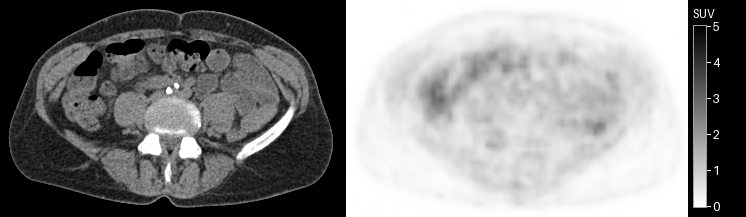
18F-FDG PET/CT, axial slice; CT on the left, PET in inverted gray scale on the right.
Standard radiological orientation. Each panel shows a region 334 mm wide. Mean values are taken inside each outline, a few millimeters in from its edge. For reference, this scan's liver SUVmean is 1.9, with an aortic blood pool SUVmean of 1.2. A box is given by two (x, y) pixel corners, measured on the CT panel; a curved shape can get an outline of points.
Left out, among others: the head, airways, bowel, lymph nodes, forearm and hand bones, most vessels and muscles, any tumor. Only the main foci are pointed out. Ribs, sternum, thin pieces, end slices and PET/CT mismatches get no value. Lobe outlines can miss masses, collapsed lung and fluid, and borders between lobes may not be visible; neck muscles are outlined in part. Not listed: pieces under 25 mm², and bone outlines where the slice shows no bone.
Lower abdomen, at the iliac crests.
The left common iliac artery is at (181, 86)-(190, 97). The right common iliac artery is at (165, 80)-(178, 92). Left common iliac vein: (175, 92)-(181, 96). Right common iliac vein: (153, 92)-(161, 99). Left deep back muscles (176, 158)-(229, 196): SUVmean 0.7. Right deep back muscles (102, 152)-(161, 193): SUVmean 0.8. Left psoas, (202, 93)-(232, 131), SUVmean 1.2. Right psoas (115, 92)-(146, 128): SUVmean 1.0. The left ilium is at outline (292, 101) (294, 112) (280, 134) (249, 156) (236, 159) (245, 144) (263, 135) (284, 116), SUVmean 0.9. Vertebrae (parts of two levels) at (156, 127)-(184, 134) and (138, 133)-(158, 151) and (181, 137)-(200, 156) and (144, 143)-(160, 154) and (181, 146)-(195, 157) and (165, 164)-(170, 180).